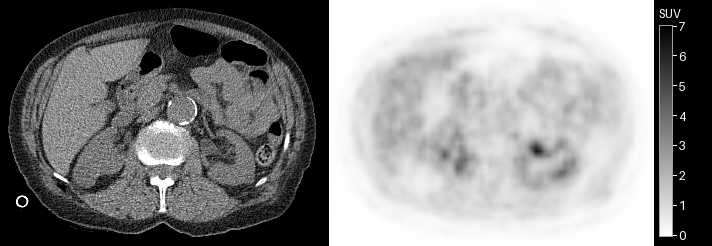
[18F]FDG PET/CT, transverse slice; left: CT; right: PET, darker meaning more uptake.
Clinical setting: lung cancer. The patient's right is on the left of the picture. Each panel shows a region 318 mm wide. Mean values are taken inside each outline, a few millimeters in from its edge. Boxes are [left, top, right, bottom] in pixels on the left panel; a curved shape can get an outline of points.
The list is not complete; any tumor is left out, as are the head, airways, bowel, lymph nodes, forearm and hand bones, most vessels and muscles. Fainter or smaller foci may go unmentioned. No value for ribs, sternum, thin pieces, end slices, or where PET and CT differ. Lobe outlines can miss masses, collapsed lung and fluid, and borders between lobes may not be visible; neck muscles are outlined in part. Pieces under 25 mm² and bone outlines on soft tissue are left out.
Abdominal level.
Outlined structures:
- Gallbladder: [101, 101, 112, 110]
- Left kidney: [209, 131, 254, 184]; SUVmean 2.5, above the liver
- Right kidney: [75, 130, 123, 184]; SUVmean 1.7, similar to the liver
- Liver: [42, 39, 148, 173]; SUVmean 1.9
- Pancreas: [133, 77, 163, 112]; SUVmean 1.6, below the liver
- Stomach: [125, 51, 164, 87] and [170, 54, 178, 58]; SUVmean 0.9, below the liver
- Aorta: [167, 96, 197, 124]; SUVmean 1.5, below the liver
- Inferior vena cava: [139, 110, 155, 120]
- Left deep back muscles: [169, 184, 228, 220]; SUVmean 1.1
- Right deep back muscles: [89, 185, 157, 217]; SUVmean 1.1
- Left psoas: [187, 144, 200, 173]
- Right psoas: [124, 148, 138, 173]; SUVmean 3.8
- Vertebrae (parts of two levels): [149, 121, 183, 132] and [139, 151, 181, 164] and [152, 178, 174, 210]
- Right rib: [53, 173, 66, 181]
- Left ribs: [284, 134, 288, 147] and [256, 178, 266, 184]
Increased uptake in or close to the left kidney lies at [202, 144, 214, 155]; peak SUV 6.4 in this picture.